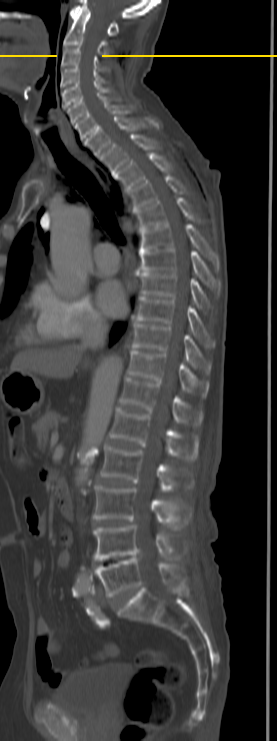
Sagittal CT along the spine; the yellow line, broken over the vertebra, marks the level of the next picture.
The line crosses the C3 vertebral body.
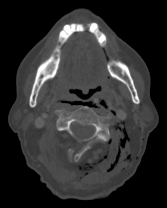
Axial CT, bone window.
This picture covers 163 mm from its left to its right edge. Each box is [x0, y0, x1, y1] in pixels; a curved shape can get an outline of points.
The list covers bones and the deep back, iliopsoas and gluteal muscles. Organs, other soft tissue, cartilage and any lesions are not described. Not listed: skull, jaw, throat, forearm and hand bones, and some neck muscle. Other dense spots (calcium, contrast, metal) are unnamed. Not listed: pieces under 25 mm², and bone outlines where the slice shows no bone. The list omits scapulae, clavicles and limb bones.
| Structure | Location |
|---|---|
| part of C2 | [69, 139, 97, 161] |
| C3 vertebra | [56, 107, 109, 140] |